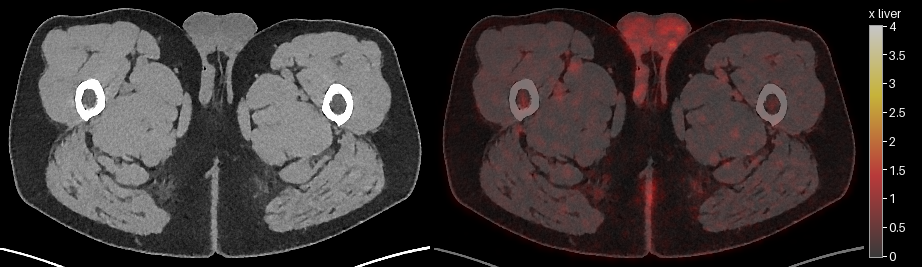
[18F]FDG PET/CT, axial view; CT on the left, PET fused with CT on the right.
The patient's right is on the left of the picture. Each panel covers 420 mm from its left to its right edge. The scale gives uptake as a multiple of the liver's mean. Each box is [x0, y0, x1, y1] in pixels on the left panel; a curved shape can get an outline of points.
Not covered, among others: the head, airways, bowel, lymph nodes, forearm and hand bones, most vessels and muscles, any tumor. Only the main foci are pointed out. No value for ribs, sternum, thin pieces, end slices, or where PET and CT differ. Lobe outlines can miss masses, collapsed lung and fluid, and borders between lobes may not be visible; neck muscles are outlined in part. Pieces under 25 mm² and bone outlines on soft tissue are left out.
Level of the upper thighs, below the pelvic bones.
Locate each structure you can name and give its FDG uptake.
On this slice:
- Left gluteus maximus: [272, 141, 379, 228]; mean uptake 0.2 times the liver's
- Right gluteus maximus: [52, 141, 161, 230]; mean uptake 0.2 times the liver's
- Left femur: [322, 82, 354, 124]; mean uptake 0.2 times the liver's
- Right femur: [75, 77, 105, 119]; mean uptake 0.3 times the liver's